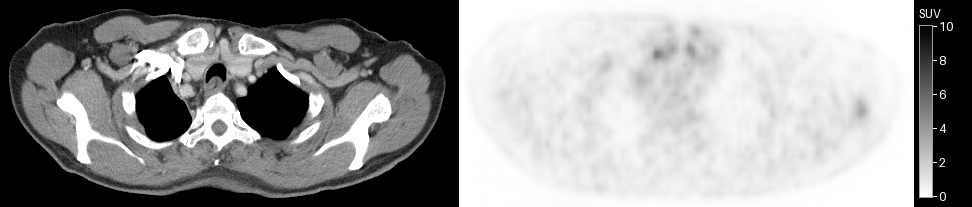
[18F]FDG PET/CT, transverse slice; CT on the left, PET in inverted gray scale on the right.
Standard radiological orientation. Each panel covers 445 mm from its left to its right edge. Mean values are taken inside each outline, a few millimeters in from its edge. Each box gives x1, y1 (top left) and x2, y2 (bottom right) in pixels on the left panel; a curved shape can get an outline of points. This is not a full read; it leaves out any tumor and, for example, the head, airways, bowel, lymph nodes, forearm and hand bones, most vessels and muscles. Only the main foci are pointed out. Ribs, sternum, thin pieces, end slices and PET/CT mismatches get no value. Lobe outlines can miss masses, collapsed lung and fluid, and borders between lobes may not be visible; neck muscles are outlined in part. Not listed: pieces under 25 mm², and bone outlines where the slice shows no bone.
The slice passes through the thoracic inlet.
Left upper lobe, x1=238 y1=70 x2=307 y2=138, SUVmean about 0.5. The right upper lobe is at x1=136 y1=78 x2=190 y2=141, SUVmean about 0.5. Left thyroid lobe at x1=218 y1=45 x2=251 y2=75. Right thyroid lobe at x1=187 y1=49 x2=217 y2=79. Left deep back muscles x1=224 y1=142 x2=257 y2=166: SUVmean about 0.9. Right deep back muscles x1=182 y1=141 x2=213 y2=164: SUVmean about 0.8. The left clavicle is at x1=239 y1=34 x2=275 y2=54, SUVmean about 1.8. The right clavicle is at x1=175 y1=28 x2=208 y2=53, SUVmean about 1.5. The left scapula is at outline 380,94 387,99 391,111 385,120 373,122 367,128 368,146 358,168 350,168 355,148 349,141 331,145 313,155 323,145 344,134 369,102, SUVmean about 1.1. Right scapula outline 64,92 71,93 80,102 95,131 119,141 144,163 117,144 101,139 87,143 89,162 80,161 77,157 76,120 57,104: SUVmean about 0.9. Vertebrae (parts of two levels) x1=202 y1=94 x2=233 y2=110 and x1=187 y1=114 x2=252 y2=149: SUVmean about 1.2. Right ribs at x1=147 y1=61 x2=169 y2=80 and x1=124 y1=93 x2=133 y2=112 and x1=191 y1=112 x2=201 y2=127 and x1=127 y1=127 x2=170 y2=147 and x1=179 y1=132 x2=187 y2=141. The left ribs are at x1=278 y1=65 x2=298 y2=84 and x1=308 y1=94 x2=323 y2=115 and x1=234 y1=112 x2=259 y2=138 and x1=294 y1=124 x2=318 y2=143.
There is a focus of increased uptake in the lower neck or upper chest, near the midline, next to the right thyroid lobe and the right clavicle (peak SUV 5.0 in this picture), at x1=193 y1=44 x2=217 y2=60. A focus of increased uptake lies at the edge of the left thyroid lobe, at x1=227 y1=43 x2=237 y2=59; peak SUV 4.2 in this picture. A focus of increased uptake lies in the lower neck or upper chest, left of the midline, next to the left clavicle, at x1=234 y1=30 x2=239 y2=34; peak SUV 3.3 in this picture. Focal uptake at the level of the lower neck or upper chest, 18 cm left of the midline, at x1=399 y1=104 x2=406 y2=115: peak SUV 3.3 in this picture.